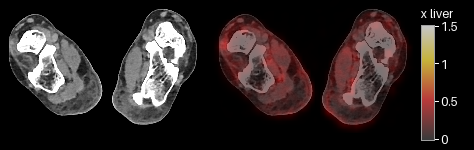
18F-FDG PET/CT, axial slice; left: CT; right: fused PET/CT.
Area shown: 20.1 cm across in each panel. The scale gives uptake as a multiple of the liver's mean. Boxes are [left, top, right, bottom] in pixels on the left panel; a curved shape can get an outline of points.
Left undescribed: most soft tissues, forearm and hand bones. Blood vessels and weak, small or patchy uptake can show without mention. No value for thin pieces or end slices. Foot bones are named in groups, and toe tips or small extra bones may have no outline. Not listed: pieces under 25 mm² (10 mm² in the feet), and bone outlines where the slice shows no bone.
Ankle or foot level.
The left tarsal bones are at [133, 22, 184, 104], mean uptake 0.1 times the liver's. Right tarsal bones, [16, 30, 63, 92], mean uptake 0.1 times the liver's.